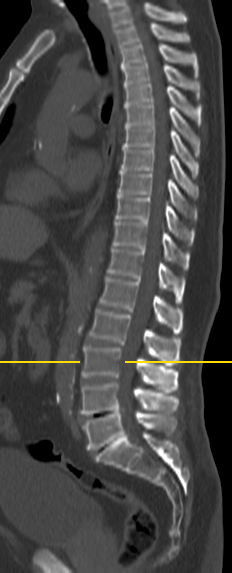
Sagittal CT along the spine; the yellow line, broken over the vertebra, marks the level of the next picture.
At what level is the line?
Level: L3.
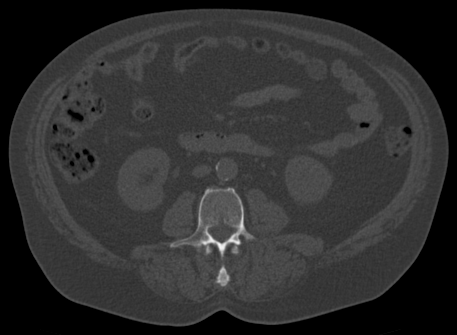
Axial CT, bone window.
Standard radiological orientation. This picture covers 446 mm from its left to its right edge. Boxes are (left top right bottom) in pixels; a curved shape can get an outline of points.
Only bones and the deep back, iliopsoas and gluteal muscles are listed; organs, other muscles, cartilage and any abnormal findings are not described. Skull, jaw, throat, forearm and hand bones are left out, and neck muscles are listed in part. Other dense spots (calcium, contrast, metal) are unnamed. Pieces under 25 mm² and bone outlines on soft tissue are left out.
Part of L2: (217 268 228 286) and (232 247 237 252) and (206 247 210 252). The L3 vertebra is at (171 188 253 256). Left deep back muscles at (231 245 299 298). The right deep back muscles are at (144 251 214 298). The left psoas is at (247 190 285 232). The right psoas is at (163 193 193 235).